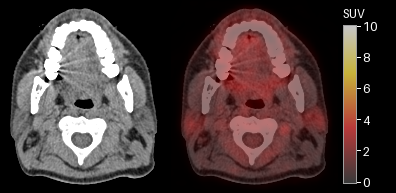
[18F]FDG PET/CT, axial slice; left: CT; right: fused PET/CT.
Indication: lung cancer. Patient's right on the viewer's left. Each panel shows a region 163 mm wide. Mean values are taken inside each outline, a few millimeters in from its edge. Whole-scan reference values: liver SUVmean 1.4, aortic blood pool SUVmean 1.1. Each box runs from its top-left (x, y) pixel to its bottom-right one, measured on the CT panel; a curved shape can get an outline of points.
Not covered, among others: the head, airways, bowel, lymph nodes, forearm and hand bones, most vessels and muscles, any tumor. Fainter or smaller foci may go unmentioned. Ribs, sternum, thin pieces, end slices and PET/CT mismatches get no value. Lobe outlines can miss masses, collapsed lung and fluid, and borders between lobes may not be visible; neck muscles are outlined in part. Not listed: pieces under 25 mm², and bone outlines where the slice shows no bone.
Level of the upper cervical spine.
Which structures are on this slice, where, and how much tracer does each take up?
Cervical vertebra: (59, 116) to (106, 163); SUVmean 1.8
There is a focus of increased uptake at the level of the upper neck, over 4 cm in front of the spine, near the midline (peak SUV 3.0 in this picture), at (69, 36) to (86, 49). There is a focus of increased uptake at the level of the upper neck, near the midline, in front of the spine (peak SUV 2.9 in this picture), at (56, 74) to (109, 96).